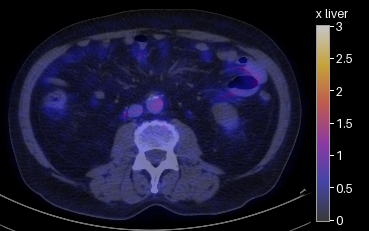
18F-FDG PET/CT, axial view; fused image.
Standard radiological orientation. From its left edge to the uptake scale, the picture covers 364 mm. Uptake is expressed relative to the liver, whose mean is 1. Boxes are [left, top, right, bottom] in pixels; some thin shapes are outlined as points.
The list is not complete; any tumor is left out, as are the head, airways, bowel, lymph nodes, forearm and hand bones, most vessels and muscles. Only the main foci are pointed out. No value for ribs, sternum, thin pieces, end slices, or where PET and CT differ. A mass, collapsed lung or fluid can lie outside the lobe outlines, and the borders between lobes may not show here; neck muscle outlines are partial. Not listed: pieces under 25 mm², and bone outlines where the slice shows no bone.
The slice passes through the abdomen.
| Structure | Location | Uptake |
|---|---|---|
| left kidney | [212, 102, 238, 129] | - |
| aorta | [147, 95, 162, 113] | mean uptake 0.9 times the liver's |
| inferior vena cava | [128, 104, 142, 116] | - |
| left deep back muscles | [161, 165, 215, 200] | mean uptake 0.2 times the liver's |
| right deep back muscles | [93, 167, 147, 202] | mean uptake 0.3 times the liver's |
| left psoas | [176, 122, 198, 155] | mean uptake 0.3 times the liver's |
| right psoas | [112, 124, 133, 158] | mean uptake 0.3 times the liver's |
| vertebrae (parts of two levels) | [132, 122, 178, 170] and outline 144,159 153,168 158,167 165,160 168,160 172,166 161,171 156,182 155,192 151,190 151,174 146,169 139,168 139,163 | mean uptake 0.5 times the liver's |